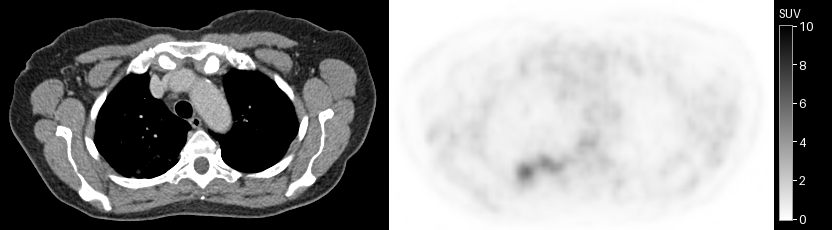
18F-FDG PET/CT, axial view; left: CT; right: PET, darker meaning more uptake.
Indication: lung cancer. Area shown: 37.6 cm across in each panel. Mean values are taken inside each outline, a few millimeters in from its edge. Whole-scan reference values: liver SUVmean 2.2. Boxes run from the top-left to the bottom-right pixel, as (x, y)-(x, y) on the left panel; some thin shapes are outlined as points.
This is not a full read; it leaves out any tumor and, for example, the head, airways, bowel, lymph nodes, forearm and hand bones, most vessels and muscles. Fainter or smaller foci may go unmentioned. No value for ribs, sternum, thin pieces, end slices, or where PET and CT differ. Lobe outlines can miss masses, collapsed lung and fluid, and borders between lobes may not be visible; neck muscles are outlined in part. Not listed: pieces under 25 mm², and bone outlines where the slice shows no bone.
Chest.
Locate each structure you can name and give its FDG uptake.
[{"structure": "left lower lobe", "location": "(224, 159)-(261, 171)"}, {"structure": "left upper lobe", "location": "(211, 69)-(298, 168)", "uptake": "SUVmean 0.5, well below the liver"}, {"structure": "right upper lobe", "location": "(96, 74)-(190, 174) and (142, 158)-(176, 177)", "uptake": "SUVmean 0.7, well below the liver"}, {"structure": "aorta", "location": "(191, 82)-(229, 128)", "uptake": "SUVmean 1.5, below the liver"}, {"structure": "left deep back muscles", "location": "(207, 179)-(233, 196)", "uptake": "SUVmean 0.9"}, {"structure": "right deep back muscles", "location": "(167, 179)-(198, 198)", "uptake": "SUVmean 0.9"}, {"structure": "left clavicle", "location": "(204, 56)-(219, 72)"}, {"structure": "right clavicle", "location": "(158, 55)-(175, 68)"}, {"structure": "left scapula", "location": "outline (327, 109) (333, 113) (324, 122) (323, 146) (311, 164) (314, 180) (288, 194) (289, 186) (304, 174) (320, 148) (319, 114)"}, {"structure": "right scapula", "location": "outline (60, 126) (71, 132) (70, 154) (77, 172) (96, 192) (107, 198) (108, 208) (98, 199) (86, 200) (80, 195) (81, 180) (69, 160) (67, 142) (56, 133)", "uptake": "SUVmean 1.3"}, {"structure": "sternum", "location": "(159, 42)-(216, 59)"}, {"structure": "vertebrae (parts of two levels)", "location": "(185, 131)-(215, 153) and outline (208, 154) (212, 155) (215, 165) (230, 172) (235, 181) (214, 176) (202, 187) (189, 176) (184, 176) (170, 182) (176, 172) (190, 164) (191, 155) (196, 155) (192, 162) (193, 170) (199, 175) (206, 174) (210, 168) (210, 160) (205, 156)", "uptake": "SUVmean 1.8"}, {"structure": "right ribs", "location": "(127, 52)-(149, 73) and (91, 94)-(106, 119) and (87, 138)-(98, 158) and outline (183, 151) (187, 158) (185, 164) (165, 181) (143, 187) (128, 187) (114, 181) (110, 176) (120, 179) (153, 179) (174, 167) (181, 159)"}, {"structure": "left ribs", "location": "(228, 51)-(255, 68) and (276, 77)-(293, 99) and (299, 117)-(307, 139) and (216, 150)-(229, 169) and (247, 157)-(290, 176) and (231, 170)-(240, 177)"}]
A focus of increased uptake lies in the chest, right of the midline, next to the right upper lobe and a right rib, at (128, 156)-(173, 179); peak SUV 5.6 in this picture.